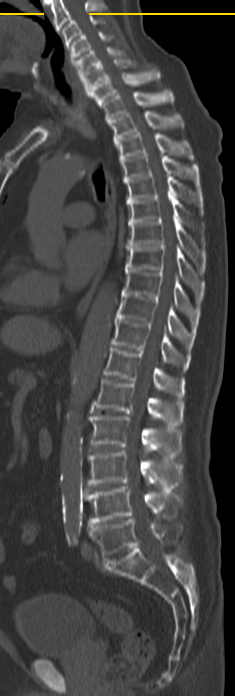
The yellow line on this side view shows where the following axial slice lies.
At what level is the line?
The line runs through the body of C2.
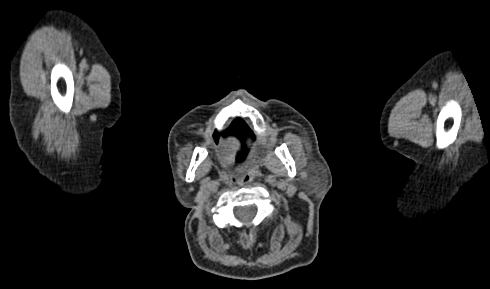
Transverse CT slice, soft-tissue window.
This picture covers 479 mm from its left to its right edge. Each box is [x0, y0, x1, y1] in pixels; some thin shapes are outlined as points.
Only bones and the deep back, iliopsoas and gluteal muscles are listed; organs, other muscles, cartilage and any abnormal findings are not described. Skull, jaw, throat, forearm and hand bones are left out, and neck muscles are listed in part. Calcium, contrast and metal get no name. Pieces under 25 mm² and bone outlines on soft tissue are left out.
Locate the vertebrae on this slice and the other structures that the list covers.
Anatomy:
C2 vertebra: [212, 188, 271, 225]
Part of C3: [213, 215, 223, 227]
Left humerus: [437, 100, 461, 147]
Right humerus: [51, 62, 73, 111]